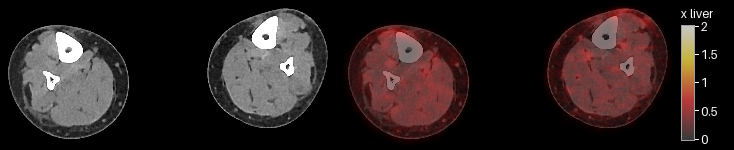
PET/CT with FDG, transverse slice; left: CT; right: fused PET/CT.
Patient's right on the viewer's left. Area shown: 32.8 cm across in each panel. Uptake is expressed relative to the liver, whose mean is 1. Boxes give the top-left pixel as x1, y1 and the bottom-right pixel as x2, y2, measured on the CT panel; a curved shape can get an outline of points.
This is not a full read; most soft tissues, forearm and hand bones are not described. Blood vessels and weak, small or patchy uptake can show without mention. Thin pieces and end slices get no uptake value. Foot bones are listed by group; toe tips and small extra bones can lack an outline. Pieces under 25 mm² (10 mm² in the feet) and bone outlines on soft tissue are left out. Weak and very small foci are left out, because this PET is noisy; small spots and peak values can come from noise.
Lower legs.
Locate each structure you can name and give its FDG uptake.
Left fibula: x1=281 y1=57 x2=294 y2=74. The right fibula is at x1=43 y1=71 x2=59 y2=90. Left tibia x1=252 y1=16 x2=278 y2=50: mean uptake 0.1 times the liver's. Right tibia, x1=55 y1=31 x2=82 y2=62, mean uptake 0.1 times the liver's.